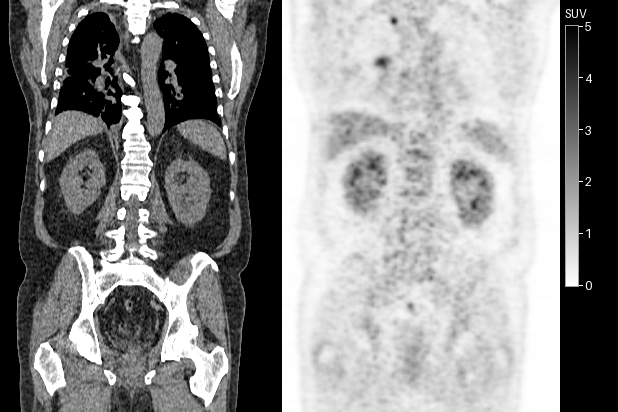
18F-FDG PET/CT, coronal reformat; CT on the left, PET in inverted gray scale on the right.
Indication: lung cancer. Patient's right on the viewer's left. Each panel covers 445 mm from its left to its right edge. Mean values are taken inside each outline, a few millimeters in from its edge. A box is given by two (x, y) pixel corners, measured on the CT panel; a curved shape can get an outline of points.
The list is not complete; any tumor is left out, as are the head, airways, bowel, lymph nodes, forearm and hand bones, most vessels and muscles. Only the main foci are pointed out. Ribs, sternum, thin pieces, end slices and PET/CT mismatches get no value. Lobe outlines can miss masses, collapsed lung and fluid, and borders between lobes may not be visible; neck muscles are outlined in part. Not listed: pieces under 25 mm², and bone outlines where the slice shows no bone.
The plane lies in the back part of the trunk.
Left kidney (165, 157)-(209, 226): SUVmean 2.1, above the liver. Right kidney, (59, 150)-(104, 212), SUVmean 2.3, above the liver. Liver (45, 110)-(101, 160): SUVmean 1.8. Left lower lobe (158, 66)-(220, 130): SUVmean 0.6, well below the liver. Right lower lobe, (55, 71)-(120, 126), SUVmean 0.7, well below the liver. Right middle lobe at (62, 77)-(89, 85). Left upper lobe, (154, 13)-(211, 74), SUVmean 0.5, well below the liver. The right upper lobe is at (65, 13)-(117, 78), SUVmean 0.6, well below the liver. The spleen is at (177, 120)-(225, 158), SUVmean 1.6, similar to the liver. Aorta (140, 34)-(164, 136): SUVmean 1.4, below the liver. Pulmonary artery: (167, 64)-(174, 76). Right gluteus maximus at (35, 315)-(39, 329) and (38, 305)-(39, 312). Left gluteus medius (196, 266)-(223, 340): SUVmean 0.7. The right gluteus medius is at (36, 253)-(77, 344), SUVmean 0.7. Left gluteus minimus outline (191, 294) (195, 294) (193, 301) (195, 302) (197, 315) (207, 335) (206, 340) (191, 319) (188, 308) (188, 300): SUVmean 0.7. Right gluteus minimus at (59, 322)-(70, 336). The left psoas is at (151, 178)-(166, 231), SUVmean 0.8. Left iliacus at (172, 264)-(187, 278). The right psoas is at (97, 174)-(117, 231), SUVmean 0.7. Left ilium and acetabulum, outline (198, 253) (204, 253) (211, 258) (217, 266) (217, 271) (207, 265) (197, 275) (186, 294) (186, 312) (190, 323) (197, 328) (197, 334) (192, 338) (179, 338) (176, 341) (174, 347) (179, 356) (178, 359) (162, 360) (163, 341) (165, 340) (165, 333) (169, 323) (168, 309) (163, 302) (168, 283) (182, 285) (193, 269) (191, 258), SUVmean 1.1. Left inferior pubic (ischiopubic) ramus and ischium: (144, 371)-(154, 383). Right ilium and acetabulum (68, 245)-(101, 362): SUVmean 1.0. Right inferior pubic (ischiopubic) ramus and ischium at (104, 369)-(115, 385). Sacrum (95, 260)-(167, 301): SUVmean 1.3. Left femur, (173, 333)-(227, 405), SUVmean 0.9. Right femur (34, 343)-(64, 394) and (71, 343)-(75, 347): SUVmean 1.0. The left humerus is at (219, 0)-(237, 3). Left scapula (228, 43)-(241, 98) and (215, 0)-(233, 20): SUVmean 0.9. Right scapula, outline (41, 0) (63, 0) (52, 15) (45, 41) (44, 83) (41, 80) (43, 66), SUVmean 0.8. Vertebrae (parts of 14 levels) (127, 0)-(148, 16) and (128, 15)-(145, 27) and (130, 28)-(143, 33) and (123, 75)-(133, 85) and (121, 96)-(138, 104) and (124, 101)-(140, 115) and (123, 114)-(142, 130) and (122, 129)-(148, 145) and (121, 146)-(151, 164) and (120, 165)-(150, 184) and (120, 185)-(148, 199) and (118, 208)-(124, 218) and (139, 208)-(148, 218) and (138, 225)-(154, 237) and (107, 227)-(123, 239) and (101, 240)-(122, 259) and (139, 245)-(155, 259) and (124, 253)-(141, 261): SUVmean 1.6. Right ribs at (101, 0)-(125, 5) and (79, 9)-(86, 16) and (69, 24)-(73, 31) and (63, 37)-(67, 46) and (59, 54)-(63, 61) and (55, 67)-(60, 76) and (54, 81)-(58, 89) and (51, 97)-(56, 108) and (46, 122)-(49, 132) and (39, 150)-(42, 160) and (41, 180)-(43, 188). Left ribs: (152, 2)-(177, 6) and (191, 19)-(198, 23) and (204, 34)-(207, 38) and (208, 47)-(213, 53) and (210, 62)-(215, 68) and (212, 75)-(218, 81) and (215, 88)-(221, 96) and (218, 105)-(222, 115) and (223, 125)-(226, 136) and (229, 152)-(233, 162) and (230, 191)-(232, 199).
Increased uptake in or close to the left kidney lies at (191, 204)-(192, 207); peak SUV 4.2 in this picture.
A focus of increased uptake lies in the chest, right of the midline, next to the right upper lobe, at (109, 19)-(114, 23); peak SUV 4.4 in this picture. Focal uptake in the chest, right of the midline, next to the right upper lobe, at (94, 58)-(104, 66): peak SUV 4.0 in this picture.